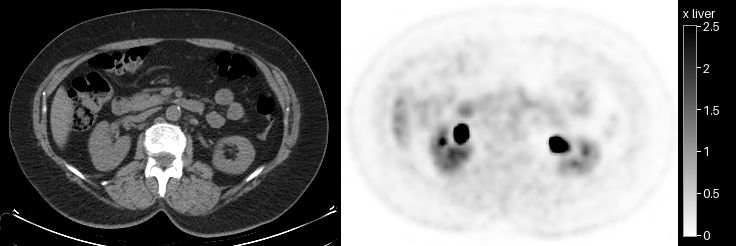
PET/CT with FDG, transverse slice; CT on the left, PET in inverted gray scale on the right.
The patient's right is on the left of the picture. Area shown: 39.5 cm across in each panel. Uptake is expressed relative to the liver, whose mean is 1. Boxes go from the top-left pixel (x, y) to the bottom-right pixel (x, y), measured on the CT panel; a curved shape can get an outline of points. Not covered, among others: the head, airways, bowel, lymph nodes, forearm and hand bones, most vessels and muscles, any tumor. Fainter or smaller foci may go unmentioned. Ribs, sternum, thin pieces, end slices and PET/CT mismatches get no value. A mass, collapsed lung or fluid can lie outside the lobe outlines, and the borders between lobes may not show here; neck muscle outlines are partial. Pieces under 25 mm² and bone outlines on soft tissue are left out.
The slice passes through the abdomen.
Left kidney, (212, 135) to (255, 173), mean uptake 1.1 times the liver's. Right kidney, (89, 121) to (130, 170), mean uptake 1.5 times the liver's. Liver (51, 87) to (70, 147): mean uptake on this slice 0.9 times the whole liver's mean. Pancreas, (131, 93) to (164, 110), mean uptake 0.7 times the liver's. Aorta: (166, 105) to (180, 120). Inferior vena cava at (139, 110) to (154, 119). The left deep back muscles are at (168, 174) to (216, 213), mean uptake 0.3 times the liver's. Right deep back muscles (109, 175) to (156, 207): mean uptake 0.4 times the liver's. The left psoas is at (187, 142) to (190, 156). Right psoas at (136, 140) to (142, 158). Vertebrae (parts of two levels), (145, 124) to (184, 177) and (145, 158) to (154, 176) and (151, 167) to (175, 196), mean uptake 0.5 times the liver's. Right rib at (67, 165) to (82, 178). Left rib: (247, 167) to (262, 180).
Increased uptake in or close to the left kidney lies at (208, 136) to (227, 152); peak above 2.5 times the liver's mean, the top of the scale. On PET there is increased uptake at (98, 137) to (104, 145) and (112, 124) to (127, 144), in or next to the right kidney (highest among them: peak above 2.5 times the liver's mean, the top of the scale).